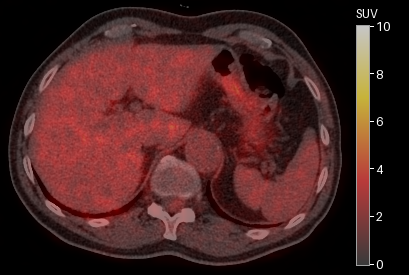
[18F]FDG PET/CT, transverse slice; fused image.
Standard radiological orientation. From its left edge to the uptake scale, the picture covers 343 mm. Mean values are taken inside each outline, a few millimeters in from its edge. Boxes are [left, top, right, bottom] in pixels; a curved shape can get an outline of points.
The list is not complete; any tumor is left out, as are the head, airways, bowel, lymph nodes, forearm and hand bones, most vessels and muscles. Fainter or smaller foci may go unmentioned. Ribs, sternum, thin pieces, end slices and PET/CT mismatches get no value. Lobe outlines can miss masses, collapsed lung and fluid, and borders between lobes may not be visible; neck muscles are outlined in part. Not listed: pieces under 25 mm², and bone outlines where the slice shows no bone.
Abdomen.
| Structure | Location | Uptake |
|---|---|---|
| liver | [31, 38, 223, 211] | SUVmean 2.5 |
| left lower lobe | [206, 189, 223, 214] | - |
| right lower lobe | [112, 201, 133, 213] and [41, 186, 57, 203] | - |
| spleen | [234, 128, 319, 220] | SUVmean 2.0, below the liver |
| stomach | outline 223,47 230,47 237,55 243,79 257,98 257,120 263,128 262,142 255,143 246,137 244,117 232,105 223,86 203,76 212,58 | SUVmean 2.2; in or next to it: peak SUV 4.2 in this picture |
| aorta | [184, 132, 220, 171] | SUVmean 1.9, below the liver |
| inferior vena cava | [143, 131, 163, 145] | - |
| portal and splenic vein | [107, 103, 140, 120] and [268, 160, 274, 170] | - |
| left deep back muscles | [178, 221, 243, 251] | SUVmean 0.9 |
| right deep back muscles | [101, 217, 162, 244] | SUVmean 1.0 |
| vertebrae (parts of two levels) | [158, 155, 196, 174] and [148, 203, 160, 211] and [183, 208, 194, 222] and outline 157,211 165,212 169,217 183,212 190,220 178,222 174,229 176,237 169,239 164,237 166,231 164,221 149,213 | - |
| right ribs | [40, 66, 57, 90] and [24, 114, 34, 134] and [24, 157, 33, 180] and [46, 200, 63, 216] and [87, 220, 106, 225] | - |
| left ribs | [305, 77, 319, 99] and [321, 124, 328, 143] and [317, 168, 327, 191] and [286, 214, 304, 227] and [248, 229, 268, 237] | - |